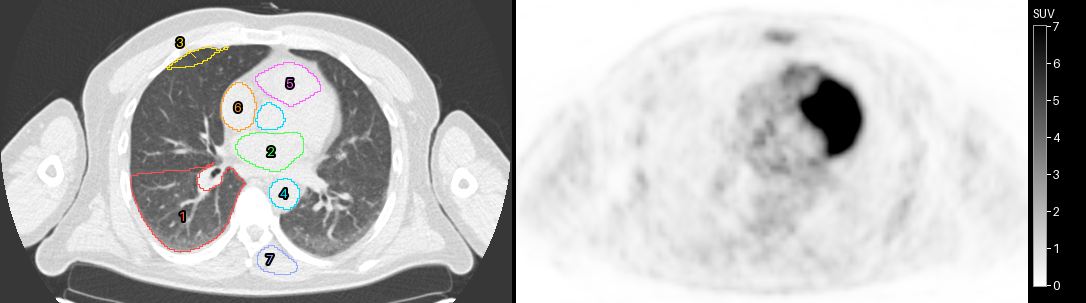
18F-FDG PET/CT, axial view (lung window); left: CT; right: PET, darker meaning more uptake.
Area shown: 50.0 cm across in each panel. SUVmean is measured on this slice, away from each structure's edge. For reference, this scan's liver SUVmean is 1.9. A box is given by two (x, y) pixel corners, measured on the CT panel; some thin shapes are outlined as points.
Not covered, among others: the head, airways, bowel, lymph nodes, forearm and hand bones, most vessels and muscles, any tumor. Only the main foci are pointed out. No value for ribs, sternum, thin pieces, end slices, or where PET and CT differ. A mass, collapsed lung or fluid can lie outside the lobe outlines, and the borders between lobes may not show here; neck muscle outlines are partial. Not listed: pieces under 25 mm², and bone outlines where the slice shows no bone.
Chest.
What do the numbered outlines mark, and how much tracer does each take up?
1: lower lobe of the right lung, mean SUV 0.7, well below the liver
2: left atrium, mean SUV 1.8, similar to the liver
3: upper lobe of the right lung
4: aorta, mean SUV 1.6, below the liver
5: right ventricle, mean SUV 4.0, well above the liver
6: right atrium, mean SUV 1.7, similar to the liver
7: left paraspinal muscles, mean SUV 0.8
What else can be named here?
Lower lobe of the left lung: (280, 176)-(388, 257); mean SUV 0.7, well below the liver
Middle lobe of the right lung: (131, 45)-(271, 174); mean SUV 0.5, well below the liver
Upper lobe of the left lung: (289, 48)-(391, 180); mean SUV 0.5, well below the liver
Heart muscle: (291, 92)-(336, 144); above the display maximum of SUV 7
Left ventricle: (289, 116)-(294, 126)
Right paraspinal muscles: (208, 244)-(245, 271); mean SUV 0.8
Left humerus: (451, 168)-(477, 197); mean SUV 0.5
Right humerus: (38, 155)-(63, 186); mean SUV 1.0
Left scapula: (360, 261)-(374, 269)
Sternum: (240, 28)-(282, 43)
Vertebrae (parts of three levels): (235, 188)-(273, 226) and (238, 227)-(248, 238) and (261, 230)-(271, 238) and (238, 236)-(270, 255) and (246, 259)-(251, 266)
Right ribs: (149, 50)-(177, 77) and (124, 99)-(136, 117) and (118, 133)-(126, 154) and (121, 173)-(130, 207) and outline (232, 218) (237, 225) (235, 233) (210, 257) (193, 262) (174, 261) (155, 248) (154, 244) (166, 252) (181, 256) (199, 253) (228, 232)
Left ribs: (348, 62)-(370, 83) and (385, 105)-(396, 126) and (394, 150)-(400, 174) and outline (391, 195) (394, 196) (394, 200) (390, 214) (382, 228) (368, 241) (374, 235) (375, 224) and outline (277, 219) (280, 232) (296, 249) (317, 261) (327, 263) (308, 262) (289, 252) (272, 231) (272, 226)